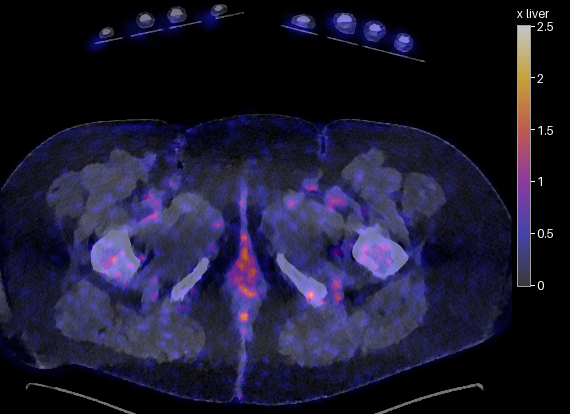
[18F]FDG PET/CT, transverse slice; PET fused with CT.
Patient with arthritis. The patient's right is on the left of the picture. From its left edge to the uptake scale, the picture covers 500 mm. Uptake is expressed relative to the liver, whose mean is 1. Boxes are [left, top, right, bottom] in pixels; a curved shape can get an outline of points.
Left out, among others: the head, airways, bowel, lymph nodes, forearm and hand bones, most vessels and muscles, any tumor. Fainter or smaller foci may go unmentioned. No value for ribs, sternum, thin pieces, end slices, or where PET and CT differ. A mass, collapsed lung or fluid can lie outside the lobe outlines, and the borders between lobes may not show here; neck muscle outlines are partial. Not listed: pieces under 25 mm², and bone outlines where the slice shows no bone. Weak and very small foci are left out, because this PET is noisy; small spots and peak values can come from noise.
Pelvis.
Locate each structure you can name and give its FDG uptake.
Left gluteus maximus [281, 275, 422, 361]: about 0.2 x liver. Right gluteus maximus, [63, 278, 200, 358], about 0.2 x liver. Left iliopsoas muscle at [349, 213, 360, 223]. Left ischiopubic ramus and ischium outline 278,255 283,255 299,272 321,284 324,292 320,305 310,303 285,276: about 0.5 x liver. Right ischiopubic ramus and ischium: outline 202,260 206,263 205,269 198,279 186,290 182,299 173,299 173,289. The left femur is at [353, 227, 407, 277], about 0.6 x liver. The right femur is at [90, 229, 139, 277], about 0.5 x liver.